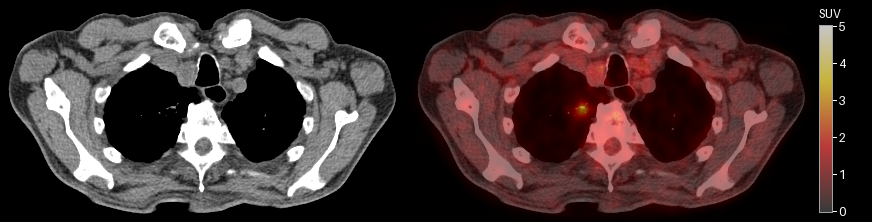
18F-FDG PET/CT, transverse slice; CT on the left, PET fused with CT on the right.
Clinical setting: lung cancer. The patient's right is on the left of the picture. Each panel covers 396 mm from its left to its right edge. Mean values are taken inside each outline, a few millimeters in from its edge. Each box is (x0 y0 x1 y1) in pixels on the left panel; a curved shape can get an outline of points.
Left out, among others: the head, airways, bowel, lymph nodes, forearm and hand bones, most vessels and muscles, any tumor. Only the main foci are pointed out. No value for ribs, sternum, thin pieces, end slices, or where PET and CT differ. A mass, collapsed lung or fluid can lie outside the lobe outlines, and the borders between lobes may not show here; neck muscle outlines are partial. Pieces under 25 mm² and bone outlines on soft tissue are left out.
Chest.
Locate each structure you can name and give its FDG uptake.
The left upper lobe is at (222 61 304 161), SUVmean about 0.4. The right upper lobe is at (105 65 196 160), SUVmean about 0.4. Left deep back muscles (208 162 237 184): SUVmean about 0.6. The right deep back muscles are at (166 161 196 186), SUVmean about 0.7. The left clavicle is at (222 20 251 47), SUVmean about 1.1. The right clavicle is at (152 23 185 51), SUVmean about 1.3. The left scapula is at outline 339,109 355,110 357,117 341,127 333,148 320,166 319,174 324,184 315,189 300,186 288,194 289,187 329,145 335,131 334,116, SUVmean about 1.0. The right scapula is at outline 47,79 68,98 70,128 111,173 111,186 97,174 83,180 74,175 79,162 78,151 66,132 62,116 46,104, SUVmean about 1.0. The vertebrae (parts of two levels) are at (188 102 219 130) and (182 130 224 179), SUVmean about 1.7. Right ribs: (125 56 148 70) and (95 87 110 101) and (95 117 104 133) and (177 128 183 141) and (105 148 120 161). Left ribs at (258 47 282 66) and (297 82 311 100) and (303 117 311 132) and (222 127 234 143) and (288 147 302 160).
Focal uptake in the right lung field, in or next to the right upper lobe, at (169 105 177 112): peak SUV 3.4 in this picture.